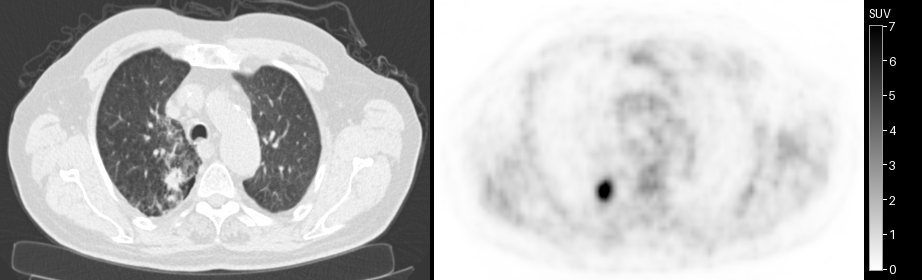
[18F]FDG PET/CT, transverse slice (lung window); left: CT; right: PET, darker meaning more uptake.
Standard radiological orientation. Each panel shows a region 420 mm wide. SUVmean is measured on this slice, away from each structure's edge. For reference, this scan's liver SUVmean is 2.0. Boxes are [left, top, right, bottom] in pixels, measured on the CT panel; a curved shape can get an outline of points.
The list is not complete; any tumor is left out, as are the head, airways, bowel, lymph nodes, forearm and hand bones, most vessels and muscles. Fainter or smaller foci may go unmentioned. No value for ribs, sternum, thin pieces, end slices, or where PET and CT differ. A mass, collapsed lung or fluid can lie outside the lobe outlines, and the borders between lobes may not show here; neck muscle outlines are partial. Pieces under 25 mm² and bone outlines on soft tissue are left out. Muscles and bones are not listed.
Chest.
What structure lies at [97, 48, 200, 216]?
Right upper lobe, SUVmean about 0.5, well below the liver.
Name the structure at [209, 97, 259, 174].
Aorta, SUVmean about 1.4, below the liver.
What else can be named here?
Left upper lobe: [234, 66, 321, 213]; SUVmean about 0.5, well below the liver
Focal uptake in the right lung field, in or next to the right upper lobe, at [161, 178, 179, 202]: peak over SUV 7, where the scale ends.